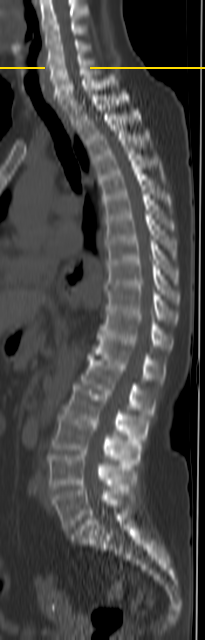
Sagittal CT along the spine; the yellow line, broken over the vertebra, marks the level of the next picture.
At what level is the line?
The line crosses the C5 vertebral body.
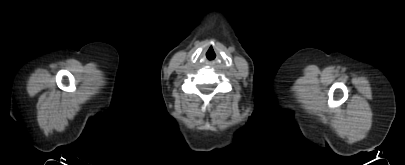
Transverse CT slice, soft-tissue window.
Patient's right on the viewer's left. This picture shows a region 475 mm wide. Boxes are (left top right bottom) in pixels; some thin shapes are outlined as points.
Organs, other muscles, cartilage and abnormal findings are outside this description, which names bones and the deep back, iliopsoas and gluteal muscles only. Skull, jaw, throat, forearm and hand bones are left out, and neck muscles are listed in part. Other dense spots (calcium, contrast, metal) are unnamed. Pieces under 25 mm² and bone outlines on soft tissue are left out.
Structures:
- C5 vertebra: outline 201,69 212,69 215,74 222,74 230,87 228,91 215,92 204,109 205,102 197,93 185,92 182,88 188,78 187,74 194,75
- Left humerus: (329 81 347 106)
- Right humerus: (55 69 74 91)